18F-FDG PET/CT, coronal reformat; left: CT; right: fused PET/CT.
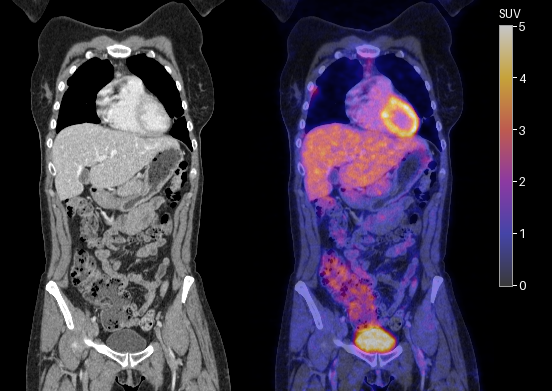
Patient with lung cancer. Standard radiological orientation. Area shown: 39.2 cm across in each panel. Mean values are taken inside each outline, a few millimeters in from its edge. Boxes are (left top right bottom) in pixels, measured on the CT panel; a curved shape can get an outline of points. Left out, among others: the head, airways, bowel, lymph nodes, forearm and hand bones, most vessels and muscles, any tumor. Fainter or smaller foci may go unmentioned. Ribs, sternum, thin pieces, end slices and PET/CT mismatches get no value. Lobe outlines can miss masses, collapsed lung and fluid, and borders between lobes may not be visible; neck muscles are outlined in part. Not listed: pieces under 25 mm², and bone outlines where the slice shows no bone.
The plane lies in the front part of the trunk.
Urinary bladder (107 329 145 351): peak above SUV 5, the top of the scale. Gallbladder (79 170 89 182): SUVmean 1.1, below the liver. The liver is at (52 123 172 199), SUVmean 2.7. Left lower lobe at (170 117 191 149). The right middle lobe is at (57 84 101 131), SUVmean 0.5, well below the liver. The left upper lobe is at (127 55 182 118), SUVmean 0.5, well below the liver. Right upper lobe (68 58 112 86): SUVmean 0.6, well below the liver. The pancreas is at (114 178 142 195), SUVmean 2.0, below the liver. The stomach is at outline 173,140 178,144 182,158 160,189 148,199 129,210 104,207 94,199 93,195 98,191 103,191 116,198 136,195 143,187 147,163 158,151 164,149, SUVmean 1.0, well below the liver. Myocardium, (135 95 170 134), SUVmean 3.9, above the liver. The right atrium is at (97 87 109 114), SUVmean 1.3, below the liver. The left ventricle is at (145 104 166 130), SUVmean 2.6, similar to the liver. Right ventricle (107 78 148 135): SUVmean 2.0, below the liver. The left external iliac or femoral artery is at (157 321 161 326). The right external iliac artery is at (91 316 95 322). Left external iliac or femoral vein at (155 327 162 345). Right external iliac or femoral vein at (91 323 98 336). The portal and splenic vein is at (97 155 105 161). Pulmonary artery at (132 76 138 79). The right gluteus medius is at (41 304 51 336), SUVmean 0.8. Left gluteus minimus at (187 289 193 299). Right gluteus minimus (49 295 61 328): SUVmean 0.8. The left iliopsoas is at (163 288 187 354), SUVmean 0.9. Right iliopsoas (64 298 90 335) and (62 353 79 369): SUVmean 0.9. Left pubic bone, (130 345 152 366), SUVmean 1.2. The left ilium is at (182 276 193 302), SUVmean 1.1. The right ilium is at outline 50,280 56,284 56,288 70,314 72,328 67,326 57,299 45,289, SUVmean 0.9. The right pubic bone is at outline 85,340 89,340 96,345 105,345 118,353 125,353 126,365 122,366 117,360 100,352, SUVmean 1.5. The right femur is at (73 343 75 346). Sternum at (107 44 129 56). The right ribs are at (86 52 89 57) and (69 66 75 73) and (59 82 63 90) and (54 102 58 108) and (51 119 54 127) and (47 138 51 147) and (49 163 54 173). The left ribs are at (165 66 170 73) and (176 81 179 90) and (182 101 185 108) and (187 121 191 130) and (192 140 195 148) and (191 168 195 172).